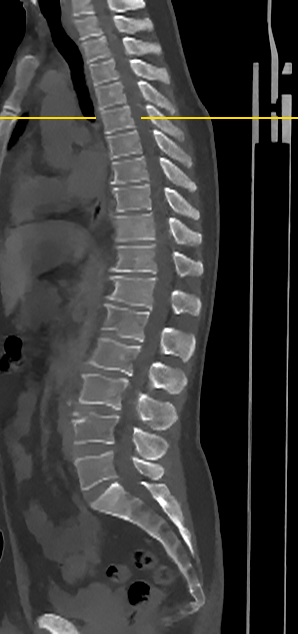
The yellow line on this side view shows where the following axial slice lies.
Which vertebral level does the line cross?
The line runs through the body of T6.
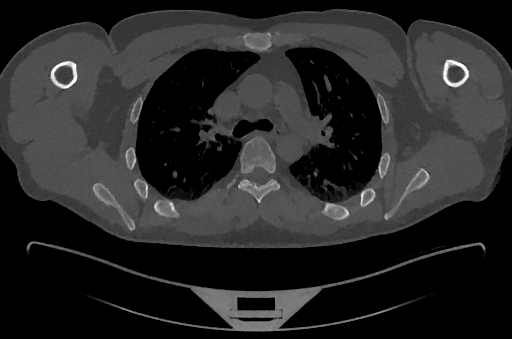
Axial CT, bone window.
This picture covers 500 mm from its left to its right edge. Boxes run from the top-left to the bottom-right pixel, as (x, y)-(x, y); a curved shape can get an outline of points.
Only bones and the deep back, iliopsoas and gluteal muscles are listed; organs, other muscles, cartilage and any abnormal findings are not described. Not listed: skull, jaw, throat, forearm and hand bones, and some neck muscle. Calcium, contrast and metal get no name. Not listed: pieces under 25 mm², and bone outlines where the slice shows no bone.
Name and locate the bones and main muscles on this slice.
| Structure | Location |
|---|---|
| T6 vertebra | (241, 138)-(275, 173) and (238, 182)-(278, 203) |
| left 3rd rib | (377, 92)-(388, 122) |
| left 4th rib | (378, 152)-(390, 178) |
| left 5th rib | (361, 188)-(374, 205) |
| left 6th rib | (320, 203)-(350, 219) |
| right 3rd rib | (131, 96)-(142, 121) |
| right 4th rib | (124, 146)-(134, 168) |
| right 5th rib | (134, 179)-(146, 198) |
| right 6th rib | (152, 200)-(176, 216) |
| right 7th rib | (203, 179)-(235, 204) |
| sternum | (240, 32)-(275, 50) |
| left humerus | (442, 59)-(469, 87) |
| right humerus | (49, 59)-(77, 89) |
| left scapula | outline (419, 170) (426, 170) (429, 173) (427, 183) (421, 189) (411, 192) (401, 202) (397, 212) (390, 218) (385, 218) (385, 214) (396, 206) (405, 188) |
| right scapula | outline (95, 184) (102, 184) (112, 194) (132, 220) (134, 227) (131, 230) (127, 229) (117, 210) (106, 206) (95, 195) |
| left deep back muscles | (263, 193)-(303, 222) |
| right deep back muscles | (214, 193)-(254, 222) |